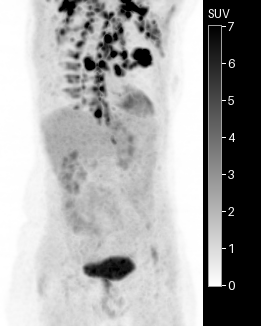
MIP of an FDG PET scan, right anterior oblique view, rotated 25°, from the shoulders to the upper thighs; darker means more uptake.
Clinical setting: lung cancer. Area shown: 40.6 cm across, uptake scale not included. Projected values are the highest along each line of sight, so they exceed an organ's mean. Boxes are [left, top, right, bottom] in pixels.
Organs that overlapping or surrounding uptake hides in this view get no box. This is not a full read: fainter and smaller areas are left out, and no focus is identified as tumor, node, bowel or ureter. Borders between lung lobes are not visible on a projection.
Liver, [40, 106, 142, 176], projected value about SUV 2.1. The left kidney is at [102, 113, 141, 170], peak SUV 5.6 in this picture. Right kidney, [51, 147, 84, 204], peak SUV 4.0 in this picture. The urinary bladder is at [80, 254, 137, 281], peak over SUV 7, where the scale ends.
Focal uptake in the right lung field, in or next to the right lower lobe, at [82, 55, 95, 72]: peak over SUV 7, where the scale ends. An area of increased uptake lies in the chest, near the midline, covering [98, 7, 133, 72]; peak over SUV 7, where the scale ends. An area of increased uptake lies in the chest, near the midline, covering [87, 85, 102, 125]; peak over SUV 7, where the scale ends. An area of increased uptake lies at the levels from the lower neck down to the chest, right of the midline, covering [55, 0, 108, 45]; peak over SUV 7, where the scale ends. A focus of increased uptake lies over the left lower lobe, at [93, 72, 105, 93]; peak over SUV 7, where the scale ends. A focus of increased uptake lies in the chest, left of the midline, at [133, 19, 145, 33]; peak over SUV 7, where the scale ends.
Further areas of uptake project over the abdomen or pelvis at [102, 278, 109, 287]; peak SUV 5.2 in this picture.